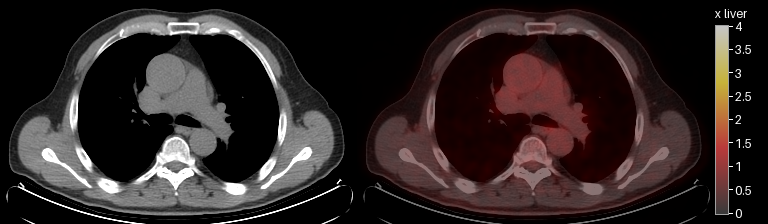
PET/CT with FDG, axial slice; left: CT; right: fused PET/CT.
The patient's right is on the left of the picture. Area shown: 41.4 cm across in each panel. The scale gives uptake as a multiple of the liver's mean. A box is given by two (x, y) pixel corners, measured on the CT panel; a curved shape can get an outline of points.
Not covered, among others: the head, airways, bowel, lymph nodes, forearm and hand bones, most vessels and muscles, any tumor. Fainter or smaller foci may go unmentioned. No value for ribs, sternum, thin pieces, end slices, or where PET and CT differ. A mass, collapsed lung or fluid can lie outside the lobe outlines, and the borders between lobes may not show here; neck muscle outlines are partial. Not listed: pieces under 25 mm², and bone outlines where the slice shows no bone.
Chest.
Left lower lobe, (203, 139)-(267, 182), mean uptake 0.3 times the liver's. Right lower lobe (91, 125)-(172, 180): mean uptake 0.3 times the liver's. The left upper lobe is at (191, 35)-(278, 157), mean uptake 0.2 times the liver's. The right upper lobe is at (78, 34)-(178, 157), mean uptake 0.2 times the liver's. The aorta is at (148, 55)-(185, 91) and (189, 129)-(215, 155), mean uptake 0.7 times the liver's. The pulmonary artery is at outline (193, 71) (203, 77) (208, 100) (227, 125) (227, 131) (222, 135) (216, 134) (189, 109) (148, 110) (179, 91), mean uptake 0.7 times the liver's. Left deep back muscles, (180, 180)-(207, 201), mean uptake 0.3 times the liver's. Right deep back muscles (143, 180)-(171, 201): mean uptake 0.3 times the liver's. Left scapula at outline (306, 147) (311, 150) (307, 158) (295, 161) (280, 176) (266, 187) (262, 187) (273, 176) (283, 171) (292, 159). Right scapula: outline (46, 148) (53, 151) (61, 162) (83, 178) (89, 185) (78, 179) (63, 165) (46, 160) (42, 155) (42, 151). Sternum: (168, 22)-(199, 33). Vertebrae (parts of two levels), (161, 137)-(190, 162) and (160, 168)-(170, 173) and (180, 169)-(189, 173) and (158, 171)-(192, 187), mean uptake 0.5 times the liver's. Right ribs at (96, 33)-(123, 56) and (70, 97)-(77, 129) and (77, 149)-(91, 170) and (139, 156)-(161, 182) and (99, 179)-(118, 192). Left ribs: outline (240, 37) (246, 39) (265, 60) (274, 77) (275, 86) (260, 59) (239, 39) and (278, 113)-(285, 143) and (259, 159)-(274, 179) and (191, 160)-(198, 171) and (224, 183)-(245, 193).